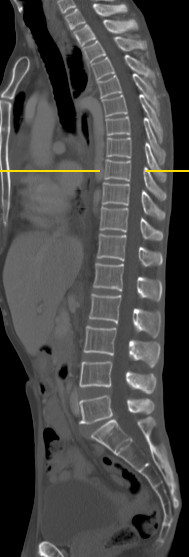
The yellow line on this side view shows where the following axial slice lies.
The slice is at T9.
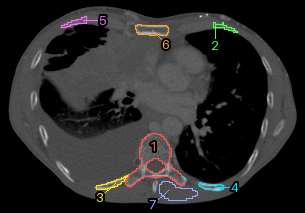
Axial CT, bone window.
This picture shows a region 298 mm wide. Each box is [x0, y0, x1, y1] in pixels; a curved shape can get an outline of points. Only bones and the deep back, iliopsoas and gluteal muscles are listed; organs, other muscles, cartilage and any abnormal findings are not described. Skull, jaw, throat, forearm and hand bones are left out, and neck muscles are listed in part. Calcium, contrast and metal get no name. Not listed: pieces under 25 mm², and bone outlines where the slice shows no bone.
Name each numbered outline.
1: T9
2: left rib 4
3: right rib 9
4: left rib 9
5: right rib 4
6: sternum
7: left paraspinal muscles
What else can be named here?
Part of T8: [153, 181, 157, 190]
Left rib 5: [262, 57, 271, 73]
Left rib 6: [267, 93, 272, 107]
Left rib 7: [261, 119, 266, 136]
Left rib 8: [242, 150, 257, 175]
Right rib 5: [31, 50, 41, 67]
Right rib 6: [31, 91, 37, 109]
Right rib 7: [39, 125, 47, 146]
Right rib 8: [56, 162, 74, 181]
Left scapula: [274, 122, 283, 134]
Right paraspinal muscles: [115, 181, 151, 196]